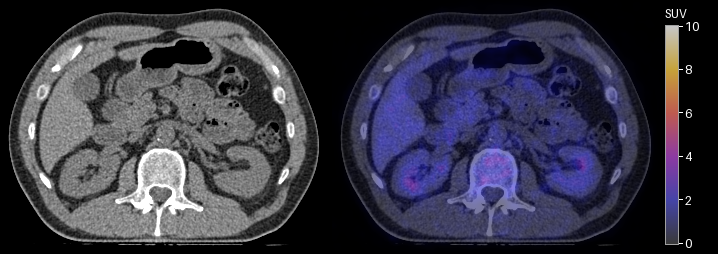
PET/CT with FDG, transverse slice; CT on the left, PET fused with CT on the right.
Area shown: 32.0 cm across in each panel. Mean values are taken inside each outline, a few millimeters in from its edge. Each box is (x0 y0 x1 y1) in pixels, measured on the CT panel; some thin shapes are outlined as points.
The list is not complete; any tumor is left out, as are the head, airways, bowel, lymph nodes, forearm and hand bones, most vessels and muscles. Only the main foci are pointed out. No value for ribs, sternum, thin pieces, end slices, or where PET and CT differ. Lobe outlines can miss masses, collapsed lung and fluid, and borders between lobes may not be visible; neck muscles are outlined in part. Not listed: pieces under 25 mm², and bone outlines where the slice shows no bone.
Abdominal level.
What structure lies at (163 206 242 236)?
Left deep back muscles, SUVmean about 0.7.
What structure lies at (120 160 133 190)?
Right psoas, SUVmean about 0.8.
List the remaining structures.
Left ribs: (274 87 284 102) and (288 123 293 136) and (278 169 288 182)
Liver: (40 43 114 171) and (118 43 154 59); SUVmean about 1.7
Left kidney: (215 146 270 196); SUVmean about 1.8
Inferior vena cava: (129 127 143 140)
Vertebrae (parts of two levels): (116 150 201 210) and (144 205 149 211) and (155 209 160 235); SUVmean about 2.1
Aorta: (155 123 174 142); SUVmean about 1.5
Left psoas: (188 163 207 196); SUVmean about 0.8
Right ribs: (37 84 48 97) and (29 123 34 137) and (40 174 50 186)
Stomach: (118 38 220 99); SUVmean about 0.8
Right kidney: (60 149 119 197); SUVmean about 1.9
Pancreas: (117 92 153 130); SUVmean about 1.7
Gallbladder: (72 72 99 100); SUVmean about 1.1
Right deep back muscles: (74 206 154 234); SUVmean about 0.7